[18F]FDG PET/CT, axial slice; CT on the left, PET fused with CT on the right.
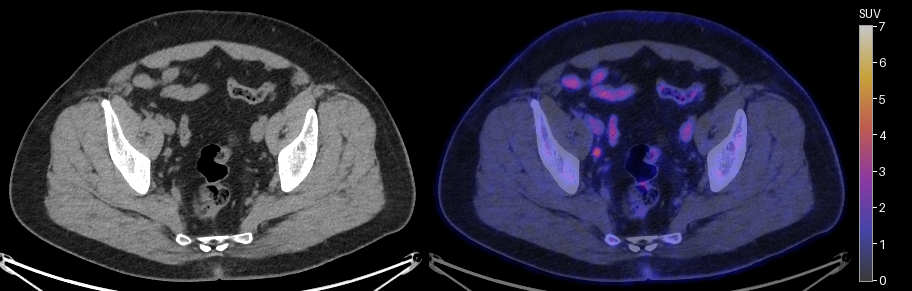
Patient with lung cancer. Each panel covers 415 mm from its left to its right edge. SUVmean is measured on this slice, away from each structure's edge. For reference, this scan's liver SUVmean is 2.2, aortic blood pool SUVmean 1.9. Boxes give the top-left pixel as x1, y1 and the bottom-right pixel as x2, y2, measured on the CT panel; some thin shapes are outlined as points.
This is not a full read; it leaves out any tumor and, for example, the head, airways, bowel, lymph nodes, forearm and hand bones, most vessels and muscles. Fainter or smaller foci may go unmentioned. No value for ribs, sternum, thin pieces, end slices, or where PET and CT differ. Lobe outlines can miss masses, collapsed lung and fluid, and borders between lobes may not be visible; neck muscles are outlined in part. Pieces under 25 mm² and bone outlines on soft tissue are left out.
Pelvic level.
[{"structure": "left external iliac artery", "location": "x1=259 y1=115 x2=266 y2=122"}, {"structure": "right external iliac artery", "location": "x1=155 y1=115 x2=162 y2=121"}, {"structure": "left external iliac vein", "location": "x1=251 y1=121 x2=263 y2=141"}, {"structure": "right external iliac vein", "location": "x1=161 y1=119 x2=174 y2=134"}, {"structure": "left gluteus maximus", "location": "outline 375,176 382,199 369,216 298,248 267,257 251,253 250,247 257,239 286,219 339,198", "uptake": "SUVmean 0.6"}, {"structure": "right gluteus maximus", "location": "x1=48 y1=182 x2=177 y2=261", "uptake": "SUVmean 0.6"}, {"structure": "left gluteus medius", "location": "x1=305 y1=103 x2=375 y2=202", "uptake": "SUVmean 0.7"}, {"structure": "right gluteus medius", "location": "x1=52 y1=109 x2=99 y2=191", "uptake": "SUVmean 0.8"}, {"structure": "left gluteus minimus", "location": "x1=309 y1=107 x2=338 y2=183", "uptake": "SUVmean 0.7"}, {"structure": "right gluteus minimus", "location": "x1=84 y1=107 x2=126 y2=186", "uptake": "SUVmean 0.8"}, {"structure": "left iliopsoas", "location": "x1=264 y1=89 x2=313 y2=149", "uptake": "SUVmean 0.6"}, {"structure": "right iliopsoas", "location": "x1=113 y1=99 x2=161 y2=156", "uptake": "SUVmean 0.6"}, {"structure": "left ilium", "location": "x1=278 y1=109 x2=318 y2=191", "uptake": "SUVmean 1.4"}, {"structure": "right ilium", "location": "x1=102 y1=100 x2=150 y2=193", "uptake": "SUVmean 1.4"}, {"structure": "sacrum", "location": "x1=198 y1=233 x2=251 y2=251 and x1=177 y1=235 x2=191 y2=244", "uptake": "SUVmean 0.8"}]